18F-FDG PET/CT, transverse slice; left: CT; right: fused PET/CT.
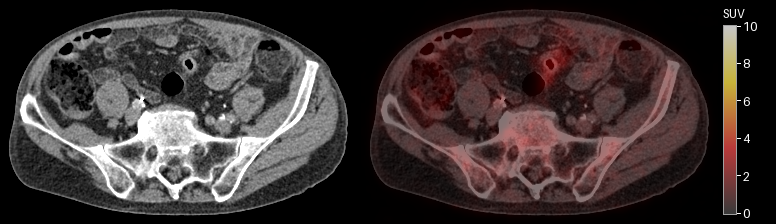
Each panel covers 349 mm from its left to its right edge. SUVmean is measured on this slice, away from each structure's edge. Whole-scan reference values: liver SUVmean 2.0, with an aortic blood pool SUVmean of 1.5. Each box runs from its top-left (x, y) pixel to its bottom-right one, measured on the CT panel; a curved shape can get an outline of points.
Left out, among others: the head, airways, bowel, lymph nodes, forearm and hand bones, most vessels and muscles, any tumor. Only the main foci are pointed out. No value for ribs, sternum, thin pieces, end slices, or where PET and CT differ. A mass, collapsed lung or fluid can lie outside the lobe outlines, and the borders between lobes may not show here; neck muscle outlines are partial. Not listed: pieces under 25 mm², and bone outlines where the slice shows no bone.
The slice passes through the pelvis.
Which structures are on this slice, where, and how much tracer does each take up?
Left iliac artery: (226, 114) to (236, 122). Right iliac artery: (132, 94) to (143, 108). Left iliac vein: (214, 120) to (231, 133). Right iliac vein: (124, 106) to (137, 124). Left deep back muscles, (183, 188) to (208, 202), SUVmean 0.6. The right deep back muscles are at (135, 180) to (166, 202), SUVmean 0.8. Left gluteus maximus, outline (297, 159) (305, 161) (290, 173) (248, 195) (238, 196) (247, 180), SUVmean 0.7. Left gluteus medius outline (327, 92) (333, 97) (336, 109) (330, 134) (313, 147) (284, 156) (254, 173) (247, 173) (250, 165) (266, 149) (289, 132) (302, 128) (314, 116): SUVmean 0.8. The right gluteus medius is at outline (27, 128) (36, 129) (91, 160) (102, 172) (102, 178) (92, 178) (76, 159) (61, 158) (44, 150) (30, 139), SUVmean 0.6. Left gluteus minimus at outline (318, 74) (322, 77) (323, 91) (313, 116) (302, 127) (289, 131) (306, 111). The left iliacus is at outline (301, 68) (303, 81) (290, 113) (271, 130) (250, 133) (250, 126) (286, 93), SUVmean 0.7. Left psoas, (232, 88) to (263, 119), SUVmean 0.6. Right psoas, (97, 82) to (128, 119), SUVmean 0.8. Right iliacus (50, 120) to (102, 144): SUVmean 0.8. Left ilium, outline (307, 60) (316, 62) (317, 68) (302, 116) (261, 148) (246, 166) (233, 193) (223, 201) (217, 201) (212, 186) (240, 153) (240, 140) (270, 134) (291, 113) (303, 85), SUVmean 1.2. Right ilium, outline (27, 92) (34, 95) (40, 113) (55, 131) (78, 145) (102, 146) (109, 159) (128, 172) (134, 187) (125, 198) (110, 190) (103, 171) (88, 154) (23, 121) (21, 102), SUVmean 1.0. Sacrum (104, 109) to (239, 198): SUVmean 1.2.